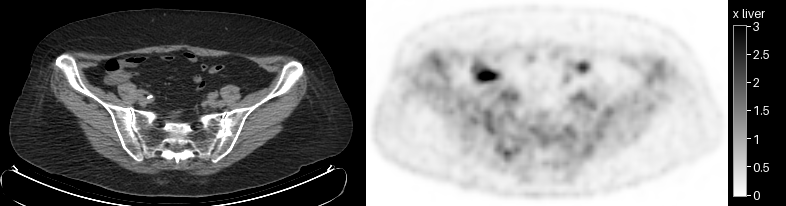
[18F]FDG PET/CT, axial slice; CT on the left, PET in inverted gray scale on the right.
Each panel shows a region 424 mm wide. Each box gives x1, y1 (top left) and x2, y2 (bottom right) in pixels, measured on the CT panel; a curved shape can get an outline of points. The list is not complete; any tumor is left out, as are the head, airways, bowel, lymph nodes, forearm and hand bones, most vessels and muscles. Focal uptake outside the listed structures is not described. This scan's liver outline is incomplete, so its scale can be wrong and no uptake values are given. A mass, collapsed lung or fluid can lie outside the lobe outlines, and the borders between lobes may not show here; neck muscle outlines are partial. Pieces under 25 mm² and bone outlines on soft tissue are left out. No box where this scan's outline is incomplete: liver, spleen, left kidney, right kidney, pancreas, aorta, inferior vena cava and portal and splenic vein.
The slice passes through the pelvis.
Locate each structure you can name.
| Structure | Location |
|---|---|
| left iliac artery | x1=212 y1=93 x2=217 y2=97 |
| right iliac artery | x1=138 y1=90 x2=146 y2=95 |
| left iliac vein | x1=207 y1=97 x2=221 y2=107 |
| right iliac vein | x1=138 y1=96 x2=147 y2=105 |
| left paraspinal muscles | x1=184 y1=160 x2=204 y2=171 |
| right paraspinal muscles | x1=147 y1=157 x2=173 y2=171 |
| left gluteus maximus | outline 276,127 279,130 275,136 237,161 216,166 241,144 |
| right gluteus maximus | outline 81,125 109,140 141,169 121,165 99,151 85,137 |
| left gluteus medius | outline 298,85 302,86 301,97 287,116 239,140 246,122 255,111 284,96 |
| right gluteus medius | outline 58,85 97,107 110,120 115,137 106,135 68,109 57,96 |
| left iliopsoas muscle | x1=220 y1=77 x2=278 y2=107 |
| right iliopsoas muscle | x1=85 y1=81 x2=139 y2=106 |
| left iliac bone | outline 292,61 301,65 301,74 286,91 253,109 244,119 229,152 213,161 213,155 220,143 219,136 224,128 225,113 253,106 265,98 278,84 284,67 |
| right iliac bone | outline 63,55 69,55 74,60 80,80 90,92 108,104 130,109 131,129 138,143 142,157 140,160 134,159 123,147 106,108 70,84 56,64 56,60 |
| sacrum | x1=132 y1=110 x2=223 y2=162 |